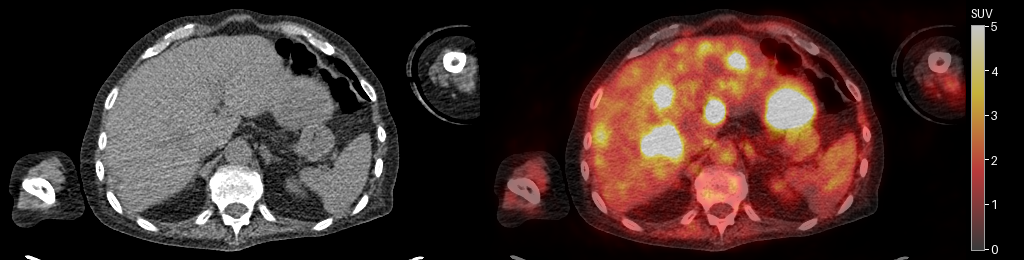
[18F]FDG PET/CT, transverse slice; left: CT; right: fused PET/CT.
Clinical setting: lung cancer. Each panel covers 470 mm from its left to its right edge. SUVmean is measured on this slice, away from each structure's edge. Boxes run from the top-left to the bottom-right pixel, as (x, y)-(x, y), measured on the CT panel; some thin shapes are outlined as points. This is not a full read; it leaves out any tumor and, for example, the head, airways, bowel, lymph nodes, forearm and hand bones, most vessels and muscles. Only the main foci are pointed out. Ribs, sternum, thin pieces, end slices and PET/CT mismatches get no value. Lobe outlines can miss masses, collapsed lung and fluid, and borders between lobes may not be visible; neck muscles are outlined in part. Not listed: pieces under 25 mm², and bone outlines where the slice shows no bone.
The slice passes through the abdomen.
Structures:
- Left adrenal gland: (260, 145)-(279, 163)
- Right adrenal gland: (190, 161)-(202, 181)
- Left kidney: (286, 178)-(305, 195)
- Liver: (106, 36)-(323, 211); SUVmean about 2.9 outside the foci
- Left lower lobe: (355, 81)-(365, 95) and (346, 70)-(354, 78)
- Left upper lobe: (335, 59)-(348, 72)
- Spleen: (301, 133)-(371, 214); SUVmean about 2.0
- Stomach: (295, 90)-(334, 160); SUVmean about 2.9; within 1 cm of its outline or inside it: peak over SUV 5, where the scale ends
- Aorta: (224, 141)-(251, 163); SUVmean about 2.4
- Inferior vena cava: (200, 141)-(219, 155)
- Left deep back muscles: (241, 221)-(286, 241); SUVmean about 1.2
- Right deep back muscles: (190, 222)-(231, 241); SUVmean about 1.6
- Left humerus: (443, 52)-(465, 83); SUVmean about 0.8
- Right humerus: (23, 177)-(54, 203); SUVmean about 0.7
- Vertebra: (210, 175)-(262, 209) and (223, 213)-(249, 234); SUVmean about 2.1
- Right ribs: (106, 89)-(117, 108) and (100, 132)-(105, 148) and (96, 161)-(102, 178) and (107, 192)-(120, 212) and (197, 210)-(211, 223) and (136, 219)-(156, 229)
- Left ribs: (361, 79)-(374, 100) and (378, 127)-(385, 140) and (375, 159)-(382, 175) and (354, 195)-(366, 212) and (259, 204)-(274, 220) and (315, 218)-(331, 229)
There is a focus of increased uptake in the liver (peak over SUV 5, where the scale ends), at (156, 123)-(197, 158). Focal uptake in the liver, at (220, 99)-(239, 123): peak over SUV 5, where the scale ends. There is a focus of increased uptake in the liver (peak over SUV 5, where the scale ends), at (242, 52)-(261, 69). There is a focus of increased uptake in the liver (peak over SUV 5, where the scale ends), at (168, 84)-(188, 109). Focal uptake in the liver, at (113, 132)-(118, 140): peak SUV 4.4 in this picture.